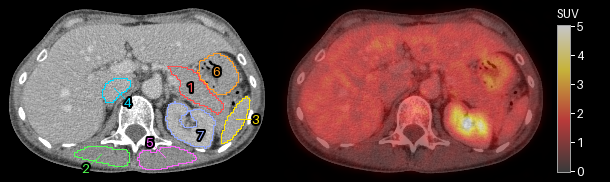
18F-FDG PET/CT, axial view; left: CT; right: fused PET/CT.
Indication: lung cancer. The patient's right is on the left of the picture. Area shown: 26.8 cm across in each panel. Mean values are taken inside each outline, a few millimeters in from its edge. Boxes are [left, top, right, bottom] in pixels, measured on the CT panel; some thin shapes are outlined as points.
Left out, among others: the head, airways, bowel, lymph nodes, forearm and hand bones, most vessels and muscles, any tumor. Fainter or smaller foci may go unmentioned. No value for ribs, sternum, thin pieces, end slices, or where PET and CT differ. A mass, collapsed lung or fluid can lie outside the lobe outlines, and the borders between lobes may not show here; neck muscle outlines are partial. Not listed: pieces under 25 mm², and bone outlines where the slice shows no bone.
Abdominal level.
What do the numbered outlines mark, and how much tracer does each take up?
1: pancreas, mean SUV 1.7
2: right paraspinal muscles, mean SUV 0.7
3: spleen, mean SUV 1.6
4: IVC, mean SUV 1.4
5: left paraspinal muscles, mean SUV 0.7
6: stomach with its contents, mean SUV 2.2
7: left kidney, mean SUV 2.8
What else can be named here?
Left adrenal: [170, 87, 179, 95]
Right adrenal: [104, 103, 112, 109]
Liver: [23, 23, 226, 143]; mean SUV 1.7
Aorta: [142, 78, 163, 97]; mean SUV 1.5
Portal or splenic vein: [107, 60, 133, 74] and [168, 75, 179, 86] and [82, 73, 93, 77]
Vertebra: [100, 96, 170, 148]; mean SUV 1.8
Right ribs: [37, 49, 47, 60] and [20, 73, 26, 82] and [19, 107, 24, 118] and [40, 138, 49, 146]
Left ribs: [237, 54, 245, 64] and [250, 76, 255, 85] and [247, 110, 253, 122] and [219, 143, 229, 151]
On PET there is increased uptake at [183, 117, 196, 131] and [199, 121, 205, 130], in or next to the left kidney (brightest of these: peak above the display maximum of SUV 5).